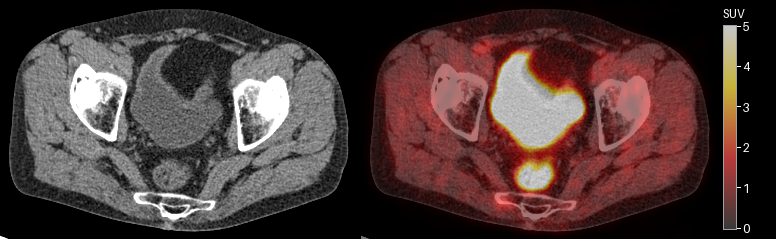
[18F]FDG PET/CT, transverse slice; CT on the left, PET fused with CT on the right.
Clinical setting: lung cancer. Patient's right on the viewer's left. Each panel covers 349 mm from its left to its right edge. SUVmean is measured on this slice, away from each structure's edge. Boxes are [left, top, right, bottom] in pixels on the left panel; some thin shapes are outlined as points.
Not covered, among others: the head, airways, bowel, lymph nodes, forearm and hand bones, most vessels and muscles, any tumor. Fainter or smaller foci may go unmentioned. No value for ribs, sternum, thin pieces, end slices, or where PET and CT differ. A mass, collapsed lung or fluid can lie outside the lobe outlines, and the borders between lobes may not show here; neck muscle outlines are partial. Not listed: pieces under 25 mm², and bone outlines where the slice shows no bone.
The slice passes through the pelvis.
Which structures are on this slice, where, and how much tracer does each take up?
| Structure | Location | Uptake |
|---|---|---|
| urinary bladder | [137, 57, 169, 99] and [211, 105, 221, 119] | peak over SUV 5, where the scale ends |
| left external iliac or femoral artery | [243, 52, 254, 62] | - |
| right external iliac or femoral artery | [112, 43, 123, 52] | - |
| left external iliac or femoral vein | [230, 60, 243, 77] | - |
| right external iliac or femoral vein | [120, 52, 132, 68] | - |
| left gluteus maximus | [218, 152, 326, 214] | SUVmean about 0.9 |
| right gluteus maximus | [27, 135, 132, 209] | SUVmean about 0.8 |
| left gluteus medius | outline 315,78 323,78 329,86 329,132 325,145 306,154 258,162 266,150 293,140 301,131 310,111 306,87 | SUVmean about 1.1 |
| right gluteus medius | [24, 63, 63, 142] | SUVmean about 1.0 |
| left gluteus minimus | outline 301,73 308,75 302,119 286,137 269,142 292,109 | SUVmean about 1.2 |
| right gluteus minimus | outline 56,63 60,66 69,106 85,129 67,125 53,105 50,76 | SUVmean about 1.2 |
| left iliopsoas | [243, 49, 292, 77] | SUVmean about 1.0 |
| right iliopsoas | [70, 38, 122, 71] | SUVmean about 0.9 |
| left ilium and acetabulum | [233, 75, 288, 151] | SUVmean about 0.8 |
| right ilium and acetabulum | [70, 64, 126, 140] | SUVmean about 0.8 |
| sacrum | [133, 192, 214, 219] | SUVmean about 0.8 |
Increased uptake in or close to the urinary bladder lies at [130, 54, 222, 142]; peak over SUV 5, where the scale ends.
Further areas of uptake in the abdomen or pelvis: [157, 165, 190, 188] and [154, 134, 187, 147]; brightest of these: peak over SUV 5, where the scale ends.